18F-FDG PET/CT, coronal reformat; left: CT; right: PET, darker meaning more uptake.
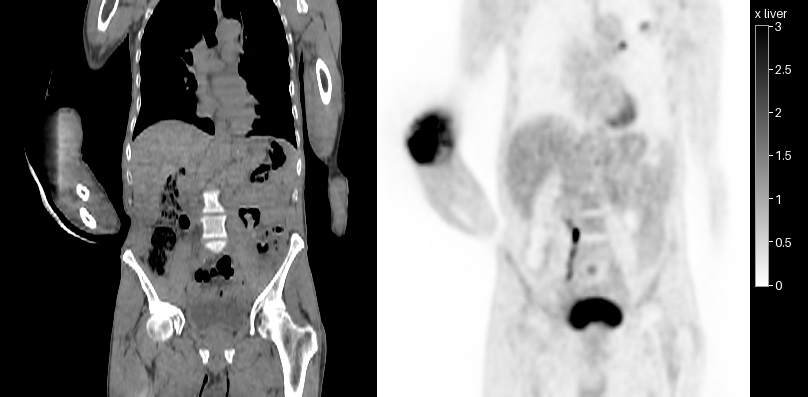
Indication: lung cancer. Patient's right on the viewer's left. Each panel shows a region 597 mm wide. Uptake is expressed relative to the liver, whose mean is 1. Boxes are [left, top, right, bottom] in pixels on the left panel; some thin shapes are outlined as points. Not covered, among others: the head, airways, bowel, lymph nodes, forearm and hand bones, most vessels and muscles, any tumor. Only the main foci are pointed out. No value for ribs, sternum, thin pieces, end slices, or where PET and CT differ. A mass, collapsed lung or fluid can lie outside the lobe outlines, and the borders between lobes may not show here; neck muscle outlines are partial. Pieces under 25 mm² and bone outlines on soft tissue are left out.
The plane lies in the middle of the trunk.
On this slice:
- Urinary bladder: [187, 300, 245, 333]; peak above 3 times the liver's mean, the top of the scale
- Liver: [132, 122, 209, 224]; mean uptake on this slice 1.0 times the whole liver's mean
- Left lower lobe: [253, 69, 296, 146]; mean uptake 0.2 times the liver's
- Right lower lobe: [133, 97, 214, 137]; mean uptake 0.3 times the liver's
- Right middle lobe: [140, 63, 196, 108]; mean uptake 0.2 times the liver's
- Left upper lobe: [222, 0, 288, 96]; mean uptake 0.2 times the liver's
- Right upper lobe: [140, 0, 214, 68]; mean uptake 0.2 times the liver's
- Pancreas: [230, 166, 245, 183]; mean uptake 0.8 times the liver's
- Spleen: [284, 150, 294, 187]; mean uptake 0.7 times the liver's
- Stomach: [236, 138, 267, 168]; mean uptake 0.9 times the liver's
- Myocardium: [230, 97, 256, 130]
- Left atrium: [212, 78, 245, 118]; mean uptake 0.7 times the liver's
- Right atrium: [196, 88, 215, 115]; mean uptake 0.6 times the liver's
- Left ventricle: [233, 103, 247, 124]
- Aorta: [196, 134, 229, 187] and [216, 22, 239, 40]; mean uptake 0.8 times the liver's
- Left iliac artery: [237, 269, 245, 274] and [245, 281, 248, 290]
- Right iliac artery: [193, 256, 203, 268]
- Right external iliac artery: [182, 291, 186, 296]
- Left iliac vein: [238, 288, 248, 305] and [222, 244, 235, 262]; mean uptake 0.7 times the liver's
- Right iliac vein: [198, 247, 206, 258]
- Right external iliac vein: [181, 297, 186, 305]
- Inferior vena cava: [185, 150, 198, 196] and [192, 131, 202, 140]; mean uptake 0.9 times the liver's
- Pulmonary artery: [205, 44, 237, 71]; mean uptake 0.7 times the liver's
- Left gluteus medius: [293, 253, 315, 321]; mean uptake 0.3 times the liver's
- Right gluteus medius: [115, 278, 130, 318]; mean uptake 0.3 times the liver's
- Left gluteus minimus: [284, 269, 303, 324]; mean uptake 0.3 times the liver's
- Right gluteus minimus: [128, 266, 142, 315]; mean uptake 0.4 times the liver's
- Left iliopsoas: outline 231,209 235,209 239,221 245,228 246,233 249,234 260,269 266,269 267,266 276,266 283,259 279,271 275,272 274,277 268,281 266,287 257,296 254,296 247,287 244,275 240,271 240,266 234,258 227,224; mean uptake 0.3 times the liver's
- Right iliopsoas: [144, 244, 190, 305] and [139, 341, 155, 362]; mean uptake 0.5 times the liver's
- Left ilium and acetabulum: outline 293,234 298,234 303,246 293,256 282,284 280,299 285,308 283,312 275,312 275,309 271,308 267,315 260,315 259,318 255,318 253,333 251,333 250,319 254,303 260,294 266,290 270,281 273,280 285,262; mean uptake 0.6 times the liver's
- Left pubic bone: [224, 347, 233, 362]
- Right ilium and acetabulum: outline 126,250 130,250 135,262 144,272 147,280 150,281 157,299 161,303 170,303 171,306 176,306 177,309 180,309 184,319 184,327 180,333 176,333 173,321 169,321 168,318 159,318 158,315 152,315 150,312 148,297 143,290 138,272 135,271 132,265 124,262 123,256; mean uptake 0.7 times the liver's
- Right pubic bone: [199, 350, 208, 362]
- Left femur: [259, 309, 316, 396]; mean uptake 0.4 times the liver's
- Right femur: [146, 316, 173, 340]; mean uptake 0.4 times the liver's
- Left humerus: [317, 59, 331, 102]; mean uptake 0.3 times the liver's
- Right humerus: [98, 0, 117, 30]; mean uptake 0.6 times the liver's
- Left scapula: [297, 0, 307, 12]
- Vertebrae (parts of three levels): [204, 191, 224, 215] and [201, 216, 226, 237] and [206, 238, 224, 249]; mean uptake 0.9 times the liver's
- Right ribs: [145, 9, 151, 18] and [139, 31, 143, 40] and [136, 50, 139, 62] and [136, 75, 139, 87] and [137, 97, 140, 112] and [131, 119, 135, 130] and [127, 144, 129, 158] and [127, 172, 131, 183]
- Left ribs: [273, 0, 279, 8] and [281, 16, 286, 24] and [287, 34, 291, 43] and [288, 56, 292, 68] and [289, 81, 293, 96] and [292, 106, 297, 118] and [295, 131, 298, 146] and [297, 159, 300, 174] and [293, 191, 297, 199]
An area of increased uptake lies at the level of the lower chest or upper abdomen, 26 cm right of the midline, covering [30, 109, 74, 165]; peak above 3 times the liver's mean, the top of the scale. Focal uptake in the left lung field, in or next to the left upper lobe, at [242, 44, 248, 46]: peak uptake 1.8 times the liver's mean.
There is also increased uptake at [195, 228, 202, 243] (peak above 3 times the liver's mean, the top of the scale).